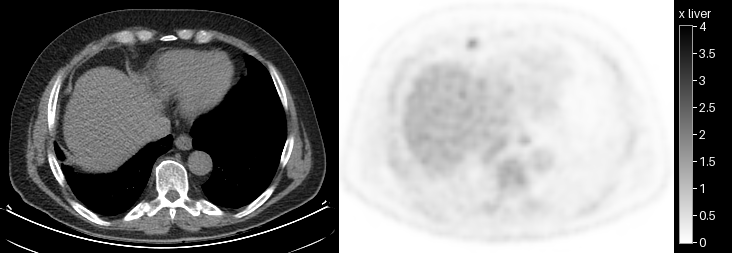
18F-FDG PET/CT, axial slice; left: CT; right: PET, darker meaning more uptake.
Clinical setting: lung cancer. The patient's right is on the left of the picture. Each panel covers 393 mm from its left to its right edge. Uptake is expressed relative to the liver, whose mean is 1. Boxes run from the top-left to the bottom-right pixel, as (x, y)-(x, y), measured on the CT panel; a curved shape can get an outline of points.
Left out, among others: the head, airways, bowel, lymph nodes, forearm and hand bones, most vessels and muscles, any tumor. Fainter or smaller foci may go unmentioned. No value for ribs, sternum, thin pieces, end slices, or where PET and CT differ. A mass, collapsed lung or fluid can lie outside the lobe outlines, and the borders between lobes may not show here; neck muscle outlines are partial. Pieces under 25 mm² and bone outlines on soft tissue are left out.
Level of the lung bases and upper abdomen.
Anatomy and uptake:
- Liver: (63, 66)-(161, 170); here 1.0 times the whole liver's mean
- Left lower lobe: (191, 73)-(286, 208); mean uptake 0.2 times the liver's
- Right lower lobe: (62, 136)-(172, 215) and (55, 143)-(65, 159); mean uptake 0.5 times the liver's
- Left upper lobe: (246, 56)-(267, 76)
- Myocardium: (179, 53)-(233, 116); mean uptake 0.6 times the liver's
- Left ventricle: (205, 64)-(222, 89)
- Right ventricle: (149, 50)-(210, 99); mean uptake 0.5 times the liver's
- Aorta: (188, 151)-(212, 174); mean uptake 0.7 times the liver's
- Inferior vena cava: (145, 115)-(170, 140); mean uptake 0.8 times the liver's
- Left deep back muscles: (176, 210)-(216, 228); mean uptake 0.3 times the liver's
- Right deep back muscles: (135, 210)-(168, 230); mean uptake 0.4 times the liver's
- Sternum: (162, 35)-(175, 40)
- Vertebrae (parts of two levels): (147, 161)-(199, 215) and (170, 209)-(174, 217); mean uptake 1.1 times the liver's
- Right ribs: (48, 82)-(58, 128) and (49, 158)-(63, 184) and (74, 204)-(108, 224) and (124, 204)-(146, 221)
- Left ribs: (272, 70)-(286, 107) and (280, 139)-(292, 166) and outline (269, 189) (272, 190) (271, 193) (260, 205) (242, 216) (235, 216) (244, 211) and (198, 202)-(220, 215)